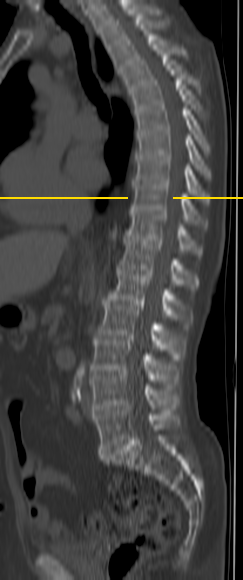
Sagittal CT along the spine; the yellow line, broken over the vertebra, marks the level of the next picture.
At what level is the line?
The line crosses the T10 vertebral body.
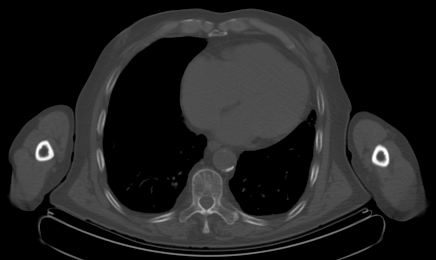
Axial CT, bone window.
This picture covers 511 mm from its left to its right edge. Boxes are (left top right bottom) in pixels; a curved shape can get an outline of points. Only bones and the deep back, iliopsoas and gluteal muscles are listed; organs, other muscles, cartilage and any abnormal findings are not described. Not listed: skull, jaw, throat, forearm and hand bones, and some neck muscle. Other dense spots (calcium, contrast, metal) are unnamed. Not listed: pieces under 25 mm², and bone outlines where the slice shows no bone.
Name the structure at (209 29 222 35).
Sternum.
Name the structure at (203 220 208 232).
Part of T9.
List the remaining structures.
T10 vertebra: (179 169 234 224)
Left 10th rib: (234 211 264 225)
Right 9th rib: (105 191 123 214)
Right humerus: (35 139 53 161)
Left deep back muscles: (210 218 249 236)
Right 10th rib: (151 212 174 222)
Left 6th rib: (317 90 323 114)
Left 8th rib: (310 165 318 186)
Right 7th rib: (97 111 104 134)
Left humerus: (371 144 388 167)
Right 8th rib: (97 150 103 171)
Left 9th rib: (285 202 304 220)
Left 7th rib: (315 131 321 152)
Right deep back muscles: (160 218 200 235)
Right 6th rib: (106 72 118 94)